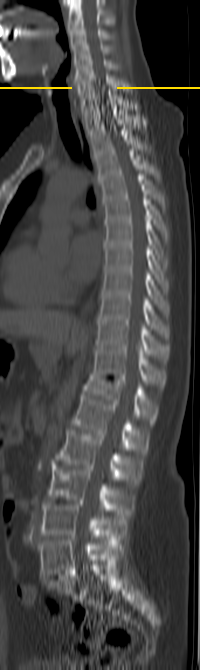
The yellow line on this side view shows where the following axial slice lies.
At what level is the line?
The slice is at C6.
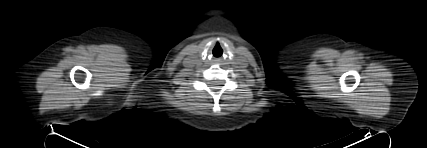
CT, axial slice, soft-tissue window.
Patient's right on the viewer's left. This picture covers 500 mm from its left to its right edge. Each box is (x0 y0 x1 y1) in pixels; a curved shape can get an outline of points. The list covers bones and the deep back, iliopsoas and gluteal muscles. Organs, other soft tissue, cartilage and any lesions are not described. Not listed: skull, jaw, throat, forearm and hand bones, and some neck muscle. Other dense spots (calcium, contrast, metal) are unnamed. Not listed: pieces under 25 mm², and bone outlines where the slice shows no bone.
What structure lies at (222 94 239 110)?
Left deep back muscles (part).
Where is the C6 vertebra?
Outline 214,65 225,71 232,70 236,84 234,88 226,88 220,94 217,110 214,110 215,101 211,94 206,89 197,89 194,86 205,85 217,94 227,82 233,80 230,72 226,75 227,79 206,79 204,71.
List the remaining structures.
Right deep back muscles (part): (189 94 208 109)
Right humerus: (70 66 90 89)
Part of C7: (192 81 204 85)
Left humerus: (340 70 359 92)